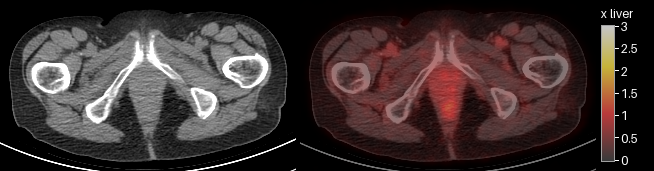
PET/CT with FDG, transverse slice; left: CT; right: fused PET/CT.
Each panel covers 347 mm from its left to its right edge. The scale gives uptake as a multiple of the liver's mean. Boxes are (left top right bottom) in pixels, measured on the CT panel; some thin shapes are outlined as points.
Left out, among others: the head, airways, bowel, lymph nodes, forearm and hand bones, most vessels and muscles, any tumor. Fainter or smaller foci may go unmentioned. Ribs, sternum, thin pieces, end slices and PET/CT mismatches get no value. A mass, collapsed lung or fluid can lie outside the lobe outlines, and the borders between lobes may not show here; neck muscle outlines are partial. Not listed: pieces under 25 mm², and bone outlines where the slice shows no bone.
Pelvic level.
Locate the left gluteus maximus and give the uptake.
At (179 93 258 140); mean uptake 0.2 times the liver's.
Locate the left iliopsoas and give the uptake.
At (212 45 230 59); mean uptake 0.3 times the liver's.
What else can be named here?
Right gluteus maximus: (45 101 121 141); mean uptake 0.3 times the liver's
Right femur: (31 62 70 93); mean uptake 0.3 times the liver's
Left ischium: (190 87 216 118); mean uptake 0.3 times the liver's
Left pubic bone: outline 152,38 159,58 179,76 179,81 171,79 147,60 146,47
Left femur: (222 54 267 87); mean uptake 0.2 times the liver's
Right ischium and pubic bone: outline 136,42 142,47 143,59 118,87 106,117 100,122 93,122 87,115 87,105 100,98 131,62; mean uptake 0.3 times the liver's
Right iliopsoas: (65 54 79 69)